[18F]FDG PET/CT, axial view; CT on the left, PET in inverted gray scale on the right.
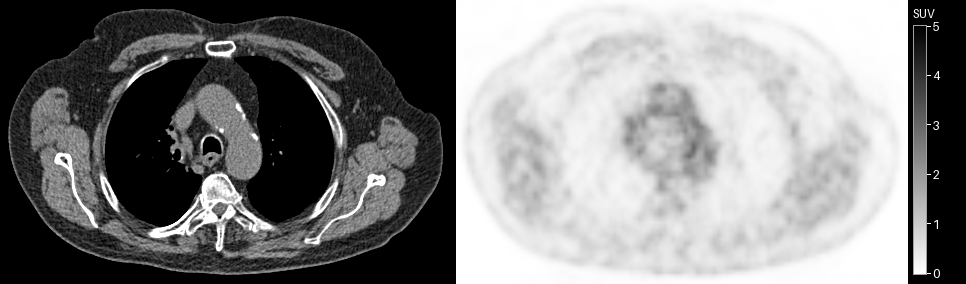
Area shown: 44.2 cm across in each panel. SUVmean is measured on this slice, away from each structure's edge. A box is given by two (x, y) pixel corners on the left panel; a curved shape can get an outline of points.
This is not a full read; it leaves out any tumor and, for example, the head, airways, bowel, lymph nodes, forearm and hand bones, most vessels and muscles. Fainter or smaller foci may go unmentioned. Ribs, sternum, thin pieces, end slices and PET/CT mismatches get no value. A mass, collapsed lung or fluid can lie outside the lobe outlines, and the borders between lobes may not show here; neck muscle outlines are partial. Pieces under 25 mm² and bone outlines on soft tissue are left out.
Chest.
The left lower lobe is at (249, 186)-(306, 219), SUVmean 0.4. The right lower lobe is at (132, 177)-(200, 225), SUVmean 0.4. Left upper lobe, (238, 57)-(332, 203), SUVmean 0.4. The right upper lobe is at (105, 60)-(204, 211), SUVmean 0.4. The aorta is at (198, 84)-(261, 179), SUVmean 1.9. The left deep back muscles are at (225, 223)-(261, 247), SUVmean 0.6. The right deep back muscles are at (181, 226)-(214, 248), SUVmean 0.9. The left scapula is at outline (370, 174) (382, 175) (385, 179) (384, 183) (371, 186) (365, 192) (360, 206) (352, 214) (334, 220) (321, 234) (317, 243) (306, 242) (305, 239) (315, 238) (331, 220) (351, 212) (357, 206). Right scapula at outline (58, 153) (70, 155) (77, 195) (91, 212) (97, 227) (92, 224) (75, 196) (69, 171) (55, 161). Sternum: (205, 41)-(236, 56). Vertebrae (parts of two levels), (204, 174)-(237, 202) and outline (204, 184) (206, 193) (220, 200) (211, 208) (217, 217) (215, 220) (202, 223) (189, 234) (187, 226) (190, 221) (205, 210) (205, 198) (202, 193) and (222, 206)-(234, 217) and (236, 217)-(251, 228) and (216, 221)-(226, 250), SUVmean 0.8. Right ribs at (127, 61)-(161, 86) and (101, 175)-(118, 211) and outline (198, 196) (201, 198) (200, 209) (185, 226) (183, 233) (166, 236) (150, 234) (155, 229) (164, 228) (179, 220) (194, 205). Left ribs: outline (307, 78) (314, 84) (337, 118) (341, 131) (340, 146) (333, 134) (326, 111) and (309, 183)-(337, 219) and (238, 204)-(271, 229).